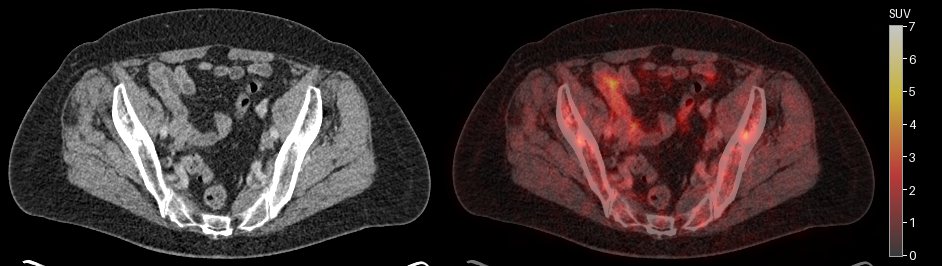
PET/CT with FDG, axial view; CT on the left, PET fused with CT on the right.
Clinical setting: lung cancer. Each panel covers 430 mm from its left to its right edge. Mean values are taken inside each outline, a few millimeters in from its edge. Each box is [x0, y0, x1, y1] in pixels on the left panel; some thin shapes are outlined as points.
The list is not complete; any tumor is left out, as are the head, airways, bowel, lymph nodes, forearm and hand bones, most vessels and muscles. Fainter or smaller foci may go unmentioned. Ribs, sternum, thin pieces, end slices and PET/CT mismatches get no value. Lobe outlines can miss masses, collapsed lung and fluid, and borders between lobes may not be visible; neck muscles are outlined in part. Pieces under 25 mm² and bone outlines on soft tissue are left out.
The slice passes through the pelvis.
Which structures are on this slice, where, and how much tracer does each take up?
The left external iliac artery is at [269, 125, 278, 138]. Right external iliac artery: [160, 122, 167, 136]. The left external iliac vein is at [262, 133, 273, 147]. The right external iliac vein is at [169, 124, 176, 136]. The left gluteus maximus is at outline 365,154 371,157 375,169 364,187 293,223 274,226 303,194 355,164, SUVmean 0.7. Right gluteus maximus, outline 68,147 94,157 121,177 143,198 156,205 170,221 170,226 142,217 78,184 66,167 65,151, SUVmean 0.7. The left gluteus medius is at [300, 82, 367, 186], SUVmean 1.0. Right gluteus medius, outline 80,84 90,85 94,124 136,170 136,178 118,169 104,156 89,155 66,144 66,131 77,115 74,91, SUVmean 0.9. Left gluteus minimus [316, 85, 338, 143]: SUVmean 0.7. Right gluteus minimus outline 100,81 108,85 111,121 127,152 112,140 98,118 94,97: SUVmean 0.8. Left iliopsoas [272, 70, 318, 133]: SUVmean 1.1. The right iliopsoas is at [114, 68, 161, 132], SUVmean 1.1. The left ilium is at [268, 87, 321, 217], SUVmean 1.8. The right ilium is at outline 120,84 137,120 150,137 162,181 168,188 162,209 115,127 112,102 115,87, SUVmean 1.8. Sacrum outline 171,193 181,199 193,224 200,223 202,214 227,216 231,232 228,235 217,233 214,237 213,233 203,232 198,224 179,226 166,210 and [237, 193, 270, 229]: SUVmean 1.2.